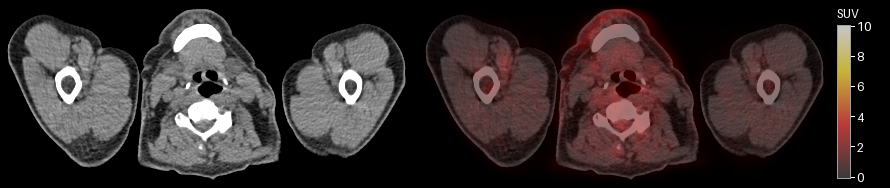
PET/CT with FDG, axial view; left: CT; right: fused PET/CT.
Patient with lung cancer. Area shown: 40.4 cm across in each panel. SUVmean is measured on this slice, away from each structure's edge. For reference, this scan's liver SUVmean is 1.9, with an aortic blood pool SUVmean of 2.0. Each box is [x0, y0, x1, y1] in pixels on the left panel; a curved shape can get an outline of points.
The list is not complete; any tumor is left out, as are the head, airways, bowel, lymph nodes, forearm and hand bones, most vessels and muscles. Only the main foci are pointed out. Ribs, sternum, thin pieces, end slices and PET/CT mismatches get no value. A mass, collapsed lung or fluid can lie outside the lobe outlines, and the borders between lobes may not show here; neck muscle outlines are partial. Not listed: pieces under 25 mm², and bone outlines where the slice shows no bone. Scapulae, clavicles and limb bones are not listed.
Level of the middle cervical spine.
Left deep back muscles (part): [214, 134, 234, 154]. Right deep back muscles (part) at [181, 146, 188, 150]. The cervical vertebrae (parts of two levels) are at [192, 101, 210, 111] and outline 211,104 218,109 216,112 220,116 230,112 230,126 224,131 217,129 205,140 187,126 177,123 176,115 181,113 197,132 207,132 217,121 216,117 205,117 and [188, 106, 199, 120].